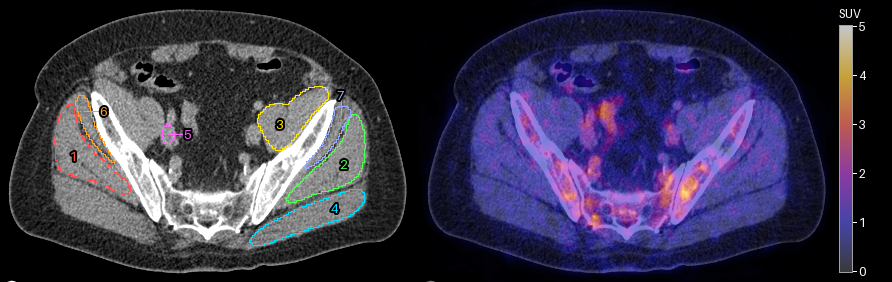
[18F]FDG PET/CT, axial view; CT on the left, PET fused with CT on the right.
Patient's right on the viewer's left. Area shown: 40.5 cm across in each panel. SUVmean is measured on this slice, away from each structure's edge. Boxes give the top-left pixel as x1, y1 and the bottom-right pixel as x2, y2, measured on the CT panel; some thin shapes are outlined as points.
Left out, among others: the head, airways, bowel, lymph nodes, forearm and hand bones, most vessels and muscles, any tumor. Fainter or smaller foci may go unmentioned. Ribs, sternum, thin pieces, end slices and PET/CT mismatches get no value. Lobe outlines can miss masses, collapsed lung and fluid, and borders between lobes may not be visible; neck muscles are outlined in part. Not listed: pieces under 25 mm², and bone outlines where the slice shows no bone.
The slice passes through the pelvis.
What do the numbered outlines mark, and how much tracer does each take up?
1: right gluteus medius, SUVmean 1.1
2: left gluteus medius, SUVmean 1.1
3: left iliopsoas, SUVmean 1.1
4: left gluteus maximus, SUVmean 0.8
5: right iliac vein
6: right gluteus minimus, SUVmean 1.0
7: left gluteus minimus, SUVmean 1.2
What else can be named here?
Left iliac artery: x1=254 y1=101 x2=261 y2=108
Right iliac artery: x1=168 y1=107 x2=174 y2=123
Left iliac vein: x1=246 y1=123 x2=261 y2=143
Left deep back muscles: x1=218 y1=232 x2=234 y2=243
Right deep back muscles: x1=178 y1=229 x2=201 y2=240
Right gluteus maximus: x1=52 y1=175 x2=154 y2=242; SUVmean 0.8
Right iliopsoas: x1=97 y1=81 x2=162 y2=145; SUVmean 1.0
Left ilium: outline 329,100 334,100 333,111 321,145 294,174 264,219 252,222 255,198 265,167 302,134 309,121; SUVmean 1.9
Right ilium: outline 92,92 107,101 122,130 147,158 159,195 159,217 156,220 149,216 128,175 101,137 92,108; SUVmean 1.8
Sacrum: x1=151 y1=164 x2=262 y2=239; SUVmean 2.0